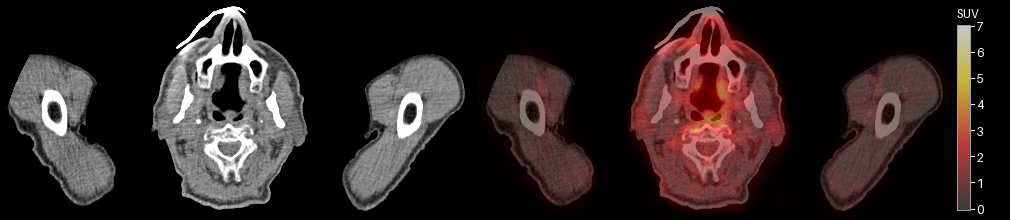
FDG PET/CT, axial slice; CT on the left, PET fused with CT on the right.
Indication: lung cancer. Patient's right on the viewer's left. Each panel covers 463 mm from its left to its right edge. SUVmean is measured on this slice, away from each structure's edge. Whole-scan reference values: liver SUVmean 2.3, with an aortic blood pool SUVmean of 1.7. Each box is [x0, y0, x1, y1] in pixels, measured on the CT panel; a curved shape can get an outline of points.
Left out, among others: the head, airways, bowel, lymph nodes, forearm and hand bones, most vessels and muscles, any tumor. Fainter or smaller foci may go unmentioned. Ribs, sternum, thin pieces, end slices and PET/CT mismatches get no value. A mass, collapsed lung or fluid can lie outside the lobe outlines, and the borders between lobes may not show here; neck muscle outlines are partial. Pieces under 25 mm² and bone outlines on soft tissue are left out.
Level of the upper cervical spine.
Left humerus [397, 91, 422, 138]: SUVmean 0.4. The right humerus is at [42, 89, 66, 135], SUVmean 0.4. Cervical vertebra [204, 125, 255, 181]: SUVmean 1.6.
Focal uptake at the level of the upper neck, near the midline, next to the spine, at [225, 113, 246, 126]: peak SUV 3.8 in this picture. Focal uptake at the level of the upper neck, near the midline, next to the spine, at [215, 124, 223, 128]: peak SUV 3.6 in this picture. There is a focus of increased uptake at the level of the upper neck, left of the midline, in front of the spine (peak SUV 3.5 in this picture), at [240, 82, 249, 98]. At the edge of a vertebra, degenerative change or muscle can take up FDG; infection, inflammation or a tumor can look the same.